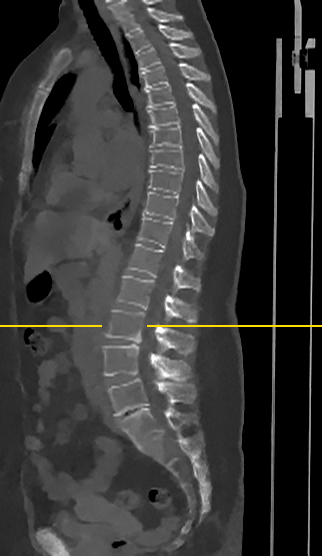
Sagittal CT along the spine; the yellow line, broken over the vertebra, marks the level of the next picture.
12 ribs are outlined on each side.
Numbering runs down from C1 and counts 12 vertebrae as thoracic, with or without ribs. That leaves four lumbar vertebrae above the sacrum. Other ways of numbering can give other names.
Level: L2.
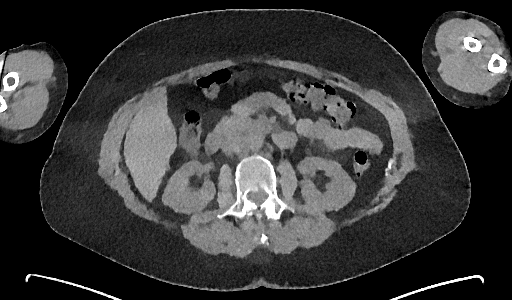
Axial CT, soft-tissue window.
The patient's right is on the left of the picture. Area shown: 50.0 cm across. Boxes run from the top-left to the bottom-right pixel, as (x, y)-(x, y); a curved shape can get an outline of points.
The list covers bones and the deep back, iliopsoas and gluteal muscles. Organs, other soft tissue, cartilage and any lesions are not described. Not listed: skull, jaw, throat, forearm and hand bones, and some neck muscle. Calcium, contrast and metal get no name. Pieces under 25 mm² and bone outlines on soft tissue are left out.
Structures:
- Part of L1: (267, 209)-(271, 216)
- L2 vertebra: (218, 157)-(294, 217)
- Left 11th rib: (386, 162)-(391, 174)
- Left deep back muscles: (269, 213)-(328, 251)
- Right deep back muscles: (188, 219)-(254, 254)
- Left psoas: (278, 161)-(294, 197)
- Right psoas: (218, 168)-(233, 204)